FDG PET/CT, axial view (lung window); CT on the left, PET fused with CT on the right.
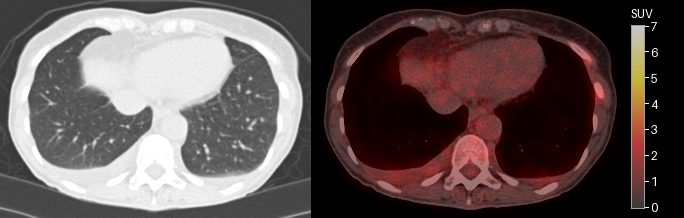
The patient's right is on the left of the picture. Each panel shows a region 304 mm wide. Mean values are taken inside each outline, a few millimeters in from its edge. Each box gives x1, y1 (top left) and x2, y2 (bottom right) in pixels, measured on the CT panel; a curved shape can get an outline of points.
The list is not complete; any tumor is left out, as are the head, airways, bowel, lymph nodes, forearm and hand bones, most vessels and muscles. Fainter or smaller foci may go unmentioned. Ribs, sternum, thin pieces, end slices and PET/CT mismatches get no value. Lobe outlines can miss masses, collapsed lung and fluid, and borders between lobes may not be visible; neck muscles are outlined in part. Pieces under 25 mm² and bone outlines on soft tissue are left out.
Lower chest and upper abdomen.
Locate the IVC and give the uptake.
At x1=112 y1=90 x2=145 y2=114; mean SUV 1.2.
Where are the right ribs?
At x1=32 y1=47 x2=48 y2=63 and x1=23 y1=85 x2=28 y2=98 and x1=24 y1=116 x2=28 y2=132 and x1=33 y1=147 x2=42 y2=163 and x1=106 y1=174 x2=124 y2=185 and x1=63 y1=181 x2=83 y2=191.
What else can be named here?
Left ventricle: x1=192 y1=45 x2=223 y2=86; mean SUV 1.0
Vertebra: x1=129 y1=135 x2=185 y2=189; mean SUV 1.8
Aorta: x1=161 y1=115 x2=186 y2=140; mean SUV 1.4
Heart muscle: outline 206,39 219,39 226,45 231,59 228,72 222,83 209,94 197,98 181,97 175,90 175,82 192,51
Right paraspinal muscles: x1=106 y1=184 x2=149 y2=203; mean SUV 0.8
Lower lobe of the right lung: x1=27 y1=27 x2=153 y2=168; mean SUV 0.4
Lower lobe of the left lung: x1=180 y1=53 x2=279 y2=180; mean SUV 0.4
Liver: x1=84 y1=58 x2=122 y2=90; mean SUV 1.6
Left ribs: x1=255 y1=42 x2=274 y2=58 and x1=280 y1=82 x2=286 y2=97 and x1=278 y1=115 x2=282 y2=129 and x1=261 y1=148 x2=273 y2=167 and x1=187 y1=175 x2=203 y2=185 and x1=221 y1=182 x2=242 y2=194
Upper lobe of the left lung: x1=224 y1=38 x2=259 y2=64
Left paraspinal muscles: x1=158 y1=187 x2=214 y2=204; mean SUV 0.8
Right ventricle: x1=138 y1=38 x2=205 y2=89; mean SUV 1.1